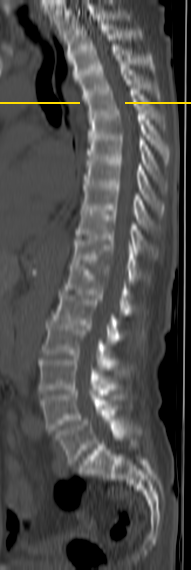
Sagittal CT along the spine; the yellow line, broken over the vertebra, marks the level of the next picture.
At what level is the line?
The slice is at T5.
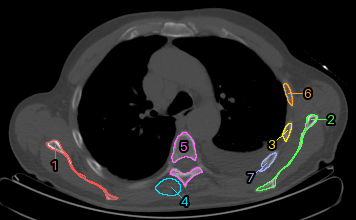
CT, axial slice, bone window.
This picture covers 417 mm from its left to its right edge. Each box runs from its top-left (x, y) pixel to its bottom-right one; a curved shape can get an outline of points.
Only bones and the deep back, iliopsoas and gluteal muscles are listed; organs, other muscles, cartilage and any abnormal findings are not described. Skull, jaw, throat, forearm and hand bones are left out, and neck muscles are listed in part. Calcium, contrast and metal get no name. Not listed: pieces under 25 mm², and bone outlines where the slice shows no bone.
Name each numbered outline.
1: right scapula
2: left scapula
3: left 4th rib
4: right deep back muscles
5: T5 vertebra
6: left 3rd rib
7: left 5th rib
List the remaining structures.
Left 2nd rib: (224, 30) to (246, 44)
Right 2nd rib: (120, 33) to (126, 38)
Right 3rd rib: (72, 88) to (80, 109)
Right 4th rib: (73, 131) to (82, 148)
Right 5th rib: (88, 160) to (102, 176)
Right 6th rib: (164, 163) to (169, 173)
Sternum: (161, 22) to (193, 36)
Left deep back muscles: (189, 176) to (217, 193)